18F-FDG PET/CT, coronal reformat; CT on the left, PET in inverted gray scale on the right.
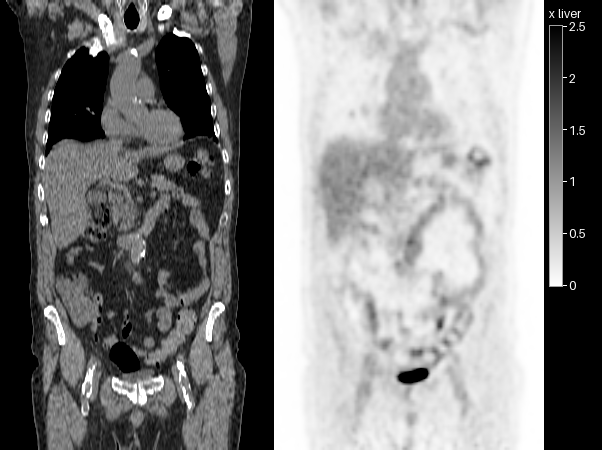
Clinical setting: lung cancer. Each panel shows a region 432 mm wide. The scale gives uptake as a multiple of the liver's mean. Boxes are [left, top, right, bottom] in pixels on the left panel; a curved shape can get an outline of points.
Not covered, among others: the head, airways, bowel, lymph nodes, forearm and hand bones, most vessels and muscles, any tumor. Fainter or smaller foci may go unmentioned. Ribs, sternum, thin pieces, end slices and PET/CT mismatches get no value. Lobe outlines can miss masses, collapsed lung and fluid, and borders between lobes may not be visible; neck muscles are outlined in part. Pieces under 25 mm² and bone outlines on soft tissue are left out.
The plane lies in the middle of the trunk.
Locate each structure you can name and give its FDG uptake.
[{"structure": "urinary bladder", "location": "[122, 369, 153, 380]", "uptake": "peak above 2.5 times the liver's mean, the top of the scale"}, {"structure": "gallbladder", "location": "[86, 191, 100, 202]", "uptake": "mean uptake 0.7 times the liver's"}, {"structure": "liver", "location": "[43, 141, 164, 249]", "uptake": "here 1.0 times the whole liver's mean"}, {"structure": "left lower lobe", "location": "outline 197,128 205,128 206,131 213,131 216,140 214,140 213,136 208,136 207,133 194,133 193,136 184,136 184,134 192,134 193,131 197,130"}, {"structure": "right lower lobe", "location": "[78, 137, 91, 140]"}, {"structure": "right middle lobe", "location": "[46, 94, 103, 152]", "uptake": "mean uptake 0.2 times the liver's"}, {"structure": "left upper lobe", "location": "[156, 34, 213, 133]", "uptake": "mean uptake 0.2 times the liver's"}, {"structure": "right upper lobe", "location": "[53, 47, 108, 96]", "uptake": "mean uptake 0.2 times the liver's"}, {"structure": "pancreas", "location": "[113, 191, 135, 230] and [152, 175, 175, 190]", "uptake": "mean uptake 0.6 times the liver's"}, {"structure": "stomach", "location": "[164, 153, 183, 171]", "uptake": "mean uptake 0.9 times the liver's"}, {"structure": "left thyroid lobe", "location": "[137, 16, 146, 30]"}, {"structure": "right thyroid lobe", "location": "[115, 12, 127, 33]"}, {"structure": "myocardium", "location": "outline 151,109 172,109 173,112 176,112 183,128 177,143 170,143 169,146 153,146 152,143 145,143 142,140 138,128 146,137 150,137 151,141 168,141 169,137 176,133 176,125 169,115 151,115", "uptake": "mean uptake 0.4 times the liver's"}, {"structure": "right atrium", "location": "[101, 100, 135, 140]", "uptake": "mean uptake 0.8 times the liver's"}, {"structure": "left ventricle", "location": "[136, 112, 175, 140]", "uptake": "mean uptake 0.8 times the liver's"}, {"structure": "aorta", "location": "[110, 53, 142, 118] and [131, 237, 145, 261]", "uptake": "mean uptake 0.8 times the liver's"}, {"structure": "left external iliac or femoral artery", "location": "[177, 356, 189, 393]"}, {"structure": "right external iliac or femoral artery", "location": "[82, 359, 96, 399]"}, {"structure": "left external iliac or femoral vein", "location": "[172, 366, 180, 390]"}, {"structure": "right external iliac or femoral vein", "location": "[92, 369, 99, 393]"}, {"structure": "inferior vena cava", "location": "[107, 137, 121, 152]"}, {"structure": "portal and splenic vein", "location": "outline 101,178 109,178 110,181 118,181 119,184 123,184 123,186 126,187 128,193 126,193 125,190 116,190 116,187 110,186 109,183 100,183 and [150, 191, 155, 196]"}, {"structure": "pulmonary artery", "location": "[135, 78, 153, 99]", "uptake": "mean uptake 0.7 times the liver's"}, {"structure": "left gluteus minimus", "location": "[212, 322, 220, 336]"}, {"structure": "right gluteus minimus", "location": "[51, 328, 55, 343]"}, {"structure": "left iliopsoas", "location": "[190, 319, 210, 383]", "uptake": "mean uptake 0.3 times the liver's"}, {"structure": "right iliopsoas", "location": "[61, 331, 85, 386]", "uptake": "mean uptake 0.5 times the liver's"}, {"structure": "left pubic bone", "location": "[138, 378, 163, 402]", "uptake": "mean uptake 0.5 times the liver's"}, {"structure": "left ilium", "location": "[206, 303, 224, 340]", "uptake": "mean uptake 0.5 times the liver's"}, {"structure": "right pubic bone", "location": "[112, 378, 136, 402]", "uptake": "mean uptake 0.6 times the liver's"}, {"structure": "right ilium", "location": "outline 48,306 53,306 57,312 58,321 63,331 64,343 59,343 56,325 45,315 44,309 47,309", "uptake": "mean uptake 0.5 times the liver's"}, {"structure": "left clavicle", "location": "[158, 6, 170, 21]"}, {"structure": "right clavicle", "location": "[99, 16, 119, 46]"}, {"structure": "left humerus", "location": "[214, 0, 219, 2]"}, {"structure": "right ribs", "location": "[85, 41, 100, 49] and [68, 50, 74, 58] and [56, 69, 60, 77] and [48, 91, 52, 99] and [45, 109, 49, 121] and [43, 131, 47, 143] and [40, 156, 43, 168] and [38, 184, 43, 199] and [40, 212, 47, 221]"}, {"structure": "left ribs", "location": "[173, 28, 189, 36] and [195, 44, 201, 52] and [201, 66, 206, 74] and [206, 84, 210, 93] and [211, 106, 215, 115] and [214, 125, 219, 136] and [223, 150, 227, 161] and [225, 181, 229, 193] and [220, 216, 227, 224]"}]